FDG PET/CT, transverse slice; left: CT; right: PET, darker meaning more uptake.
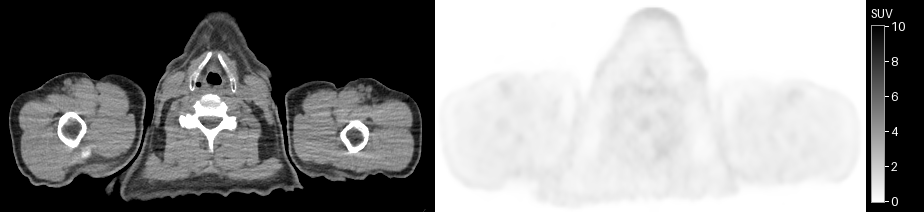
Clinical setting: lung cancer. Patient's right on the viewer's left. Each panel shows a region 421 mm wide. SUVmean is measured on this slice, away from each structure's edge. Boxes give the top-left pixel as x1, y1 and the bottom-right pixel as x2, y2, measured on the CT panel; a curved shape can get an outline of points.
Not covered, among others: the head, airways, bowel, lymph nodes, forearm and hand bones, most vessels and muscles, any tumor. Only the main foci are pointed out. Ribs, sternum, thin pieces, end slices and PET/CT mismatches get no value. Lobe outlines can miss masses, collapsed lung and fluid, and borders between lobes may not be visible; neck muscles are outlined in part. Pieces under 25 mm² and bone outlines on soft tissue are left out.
Middle of the neck.
Left deep back muscles (part) at x1=219 y1=142 x2=234 y2=160. Right deep back muscles (part) at x1=184 y1=150 x2=194 y2=160. Left humerus, x1=341 y1=120 x2=368 y2=152, SUVmean 0.8. Right humerus, x1=58 y1=112 x2=85 y2=147, SUVmean 0.8. The cervical vertebrae (parts of two levels) are at x1=201 y1=95 x2=219 y2=102 and outline 197,102 207,111 216,110 223,103 226,106 224,114 234,117 235,125 220,129 210,144 198,126 185,126 180,122 181,116 190,115 208,130 220,124 224,118 222,115 197,114 194,107.